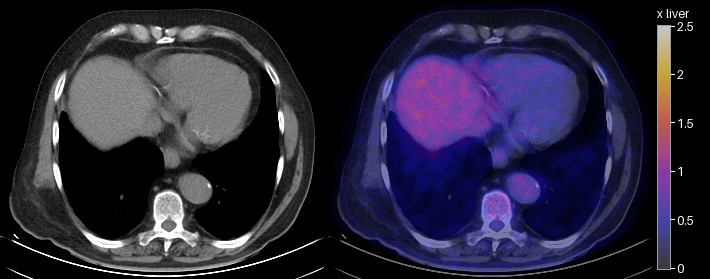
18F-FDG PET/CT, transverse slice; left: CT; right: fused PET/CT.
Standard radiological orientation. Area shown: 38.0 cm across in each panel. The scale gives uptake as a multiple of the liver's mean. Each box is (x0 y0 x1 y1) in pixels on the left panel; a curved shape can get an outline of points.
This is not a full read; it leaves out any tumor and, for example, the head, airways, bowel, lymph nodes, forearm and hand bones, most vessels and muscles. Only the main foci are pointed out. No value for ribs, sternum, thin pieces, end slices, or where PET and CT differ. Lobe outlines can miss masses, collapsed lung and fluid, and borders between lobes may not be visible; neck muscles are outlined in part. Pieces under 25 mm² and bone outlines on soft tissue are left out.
Level of the lung bases and upper abdomen.
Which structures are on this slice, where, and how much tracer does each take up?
Anatomy and uptake:
Liver: (68 56 154 148); here 0.9 times the whole liver's mean
Left lower lobe: (195 123 278 238); mean uptake 0.2 times the liver's
Right lower lobe: (59 112 163 237); mean uptake 0.3 times the liver's
Left upper lobe: outline 266,74 273,85 277,123 265,122 256,127 249,136 243,136 259,113
Myocardium: outline 234,69 242,71 249,79 252,89 251,104 236,134 222,143 211,144 202,137 215,133 232,119 245,92 243,80 233,78 221,85 196,111 189,123 186,119 186,107 212,80; mean uptake 0.4 times the liver's
Left atrium: (181 126 199 145)
Left ventricle: (190 79 244 136); mean uptake 0.5 times the liver's
Right ventricle: (161 54 234 107); mean uptake 0.6 times the liver's
Aorta: (178 173 212 202); mean uptake 0.7 times the liver's
Inferior vena cava: (137 117 160 136)
Left deep back muscles: (171 241 210 257); mean uptake 0.3 times the liver's
Right deep back muscles: (124 241 161 257); mean uptake 0.3 times the liver's
Sternum: (158 36 172 42)
Vertebrae (parts of two levels): (139 192 195 246) and (164 240 170 250); mean uptake 0.7 times the liver's
Right ribs: (55 74 64 101) and (53 122 58 145) and (54 164 61 190) and (84 233 123 247)
Left ribs: (266 65 279 85) and (278 112 283 133) and (276 158 283 184) and (212 235 249 247)